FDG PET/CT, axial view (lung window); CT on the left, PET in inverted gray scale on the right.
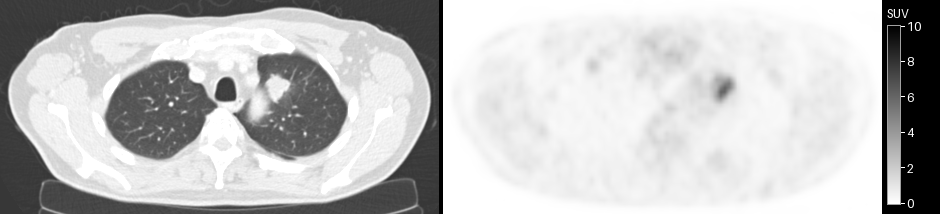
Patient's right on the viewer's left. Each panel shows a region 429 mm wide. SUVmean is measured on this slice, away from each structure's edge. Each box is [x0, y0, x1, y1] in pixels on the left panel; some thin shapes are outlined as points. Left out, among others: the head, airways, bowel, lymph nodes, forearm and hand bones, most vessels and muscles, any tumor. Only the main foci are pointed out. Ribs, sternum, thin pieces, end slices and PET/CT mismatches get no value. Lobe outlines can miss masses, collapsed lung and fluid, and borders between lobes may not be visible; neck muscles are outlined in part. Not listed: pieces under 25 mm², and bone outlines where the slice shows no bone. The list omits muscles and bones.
Chest.
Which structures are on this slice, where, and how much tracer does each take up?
On this slice:
- Left upper lobe: [235, 52, 346, 158]; SUVmean 0.4
- Right upper lobe: [104, 61, 215, 160]; SUVmean 0.4
A focus of increased uptake lies in the left lung field, in or next to the left upper lobe, at [272, 78, 290, 100]; peak SUV 6.0 in this picture.